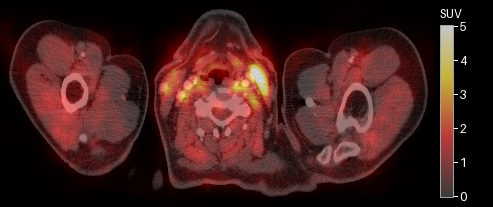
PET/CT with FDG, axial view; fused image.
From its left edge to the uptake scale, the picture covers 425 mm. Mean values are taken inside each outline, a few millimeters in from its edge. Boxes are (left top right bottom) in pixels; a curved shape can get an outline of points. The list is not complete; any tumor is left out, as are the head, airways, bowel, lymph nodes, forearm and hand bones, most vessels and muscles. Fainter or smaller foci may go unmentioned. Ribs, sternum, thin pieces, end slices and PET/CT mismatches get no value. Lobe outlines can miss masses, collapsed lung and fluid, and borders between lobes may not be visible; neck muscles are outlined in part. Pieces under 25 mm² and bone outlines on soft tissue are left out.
The slice passes through the middle of the neck.
Structures:
- Left clavicle: (317 146 332 163)
- Left humerus: (335 83 372 133); SUVmean about 0.6
- Right humerus: (61 73 87 113); SUVmean about 1.1
- Left scapula: (333 141 360 161)
- Right scapula: (79 134 87 142)
- Cervical vertebrae (parts of two levels): (218 88 229 93) and outline 213,92 218,103 227,103 235,95 238,98 237,105 246,103 249,113 246,116 236,114 223,125 216,124 207,113 196,113 195,101 201,100 209,105 208,97 and (224 128 229 134) and (213 129 218 136)
Focal uptake in the middle of the neck, left of the midline, in front of the spine, at (249 63 268 96): peak over SUV 5, where the scale ends. There is a focus of increased uptake in the middle of the neck, left of the midline, in front of the spine (peak SUV 3.8 in this picture), at (232 81 248 91). Focal uptake in the middle of the neck, left of the midline, next to the spine, at (249 95 257 106): peak SUV 3.5 in this picture. Focal uptake in the middle of the neck, far right of the midline, at (165 85 170 93): peak SUV 3.0 in this picture.